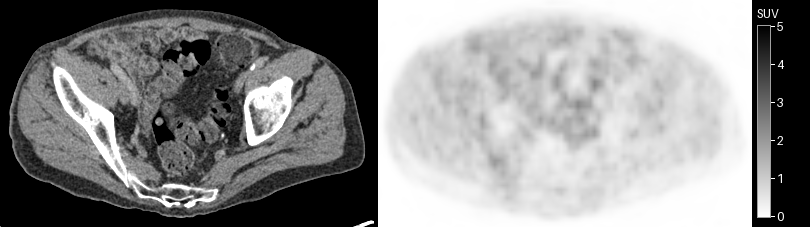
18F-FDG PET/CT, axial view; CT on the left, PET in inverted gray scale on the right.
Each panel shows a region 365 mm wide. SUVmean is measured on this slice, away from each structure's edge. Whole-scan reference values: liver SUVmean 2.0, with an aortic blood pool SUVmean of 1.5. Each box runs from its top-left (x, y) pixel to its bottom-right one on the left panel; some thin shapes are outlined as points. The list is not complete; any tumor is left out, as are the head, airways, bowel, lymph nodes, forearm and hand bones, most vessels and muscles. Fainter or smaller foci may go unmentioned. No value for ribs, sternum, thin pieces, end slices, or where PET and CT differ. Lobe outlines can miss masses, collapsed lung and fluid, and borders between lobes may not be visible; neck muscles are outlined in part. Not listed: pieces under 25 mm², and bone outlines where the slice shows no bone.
The slice passes through the pelvis.
[{"structure": "left external iliac or femoral artery", "location": "(251, 58) to (263, 70)"}, {"structure": "right external iliac artery", "location": "(111, 62) to (137, 104)"}, {"structure": "left external iliac or femoral vein", "location": "(234, 70) to (250, 92)"}, {"structure": "right external iliac vein", "location": "(118, 81) to (130, 103)"}, {"structure": "left gluteus maximus", "location": "outline (337, 139) (340, 139) (339, 150) (330, 160) (284, 167) (236, 195) (223, 195) (238, 176) (264, 159)", "uptake": "SUVmean about 0.7"}, {"structure": "right gluteus maximus", "location": "outline (35, 145) (86, 159) (107, 175) (119, 179) (130, 188) (134, 198) (123, 197) (96, 181) (49, 163) (38, 154)", "uptake": "SUVmean about 0.7"}, {"structure": "left gluteus medius", "location": "outline (331, 84) (339, 91) (340, 137) (299, 149) (272, 150) (275, 142) (293, 135) (320, 114) (326, 87)", "uptake": "SUVmean about 0.8"}, {"structure": "right gluteus medius", "location": "outline (29, 81) (34, 82) (37, 103) (43, 114) (91, 145) (97, 151) (97, 157) (63, 147) (43, 146) (24, 132) (20, 99)", "uptake": "SUVmean about 0.9"}, {"structure": "left gluteus minimus", "location": "outline (314, 81) (320, 82) (320, 94) (313, 109) (287, 135) (274, 138) (308, 85)", "uptake": "SUVmean about 0.7"}, {"structure": "right gluteus minimus", "location": "outline (40, 68) (48, 71) (54, 97) (79, 122) (85, 130) (85, 137) (55, 120) (41, 103) (37, 90)", "uptake": "SUVmean about 0.9"}, {"structure": "left iliopsoas", "location": "(249, 53) to (310, 86)", "uptake": "SUVmean about 0.8"}, {"structure": "right iliopsoas", "location": "(55, 53) to (114, 104)", "uptake": "SUVmean about 1.0"}, {"structure": "left ilium and acetabulum", "location": "(244, 76) to (293, 144)", "uptake": "SUVmean about 1.0"}, {"structure": "right ilium", "location": "outline (55, 67) (65, 70) (84, 95) (113, 115) (114, 140) (126, 171) (123, 180) (107, 163) (86, 128) (61, 103) (55, 87)", "uptake": "SUVmean about 1.3"}, {"structure": "sacrum", "location": "(129, 175) to (217, 206)", "uptake": "SUVmean about 0.7"}]